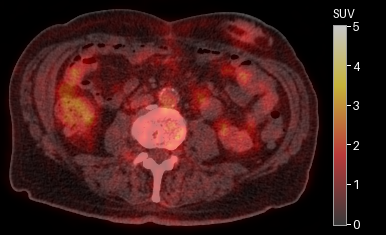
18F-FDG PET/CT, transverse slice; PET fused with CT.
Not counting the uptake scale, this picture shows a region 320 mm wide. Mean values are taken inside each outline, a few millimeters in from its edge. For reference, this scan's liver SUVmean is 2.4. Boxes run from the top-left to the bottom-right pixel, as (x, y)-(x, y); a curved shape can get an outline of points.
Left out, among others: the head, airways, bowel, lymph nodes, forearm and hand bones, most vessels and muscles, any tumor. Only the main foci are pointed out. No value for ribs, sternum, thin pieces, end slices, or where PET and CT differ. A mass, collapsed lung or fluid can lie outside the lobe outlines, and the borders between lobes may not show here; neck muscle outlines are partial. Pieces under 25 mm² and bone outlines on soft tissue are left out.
The slice passes through the abdomen.
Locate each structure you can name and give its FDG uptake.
Anatomy and uptake:
- Aorta: (158, 87)-(178, 106); SUVmean 1.8, below the liver
- Inferior vena cava: (132, 95)-(152, 106)
- Left deep back muscles: (164, 169)-(226, 206); SUVmean 0.8
- Right deep back muscles: (89, 167)-(151, 201); SUVmean 0.6
- Left psoas: (190, 121)-(217, 158); SUVmean 0.8
- Right psoas: (106, 115)-(129, 154); SUVmean 0.8
- Vertebrae (parts of two levels): (135, 111)-(185, 149) and (133, 153)-(146, 164) and outline (147, 159) (157, 164) (173, 160) (172, 168) (161, 174) (157, 201) (152, 198) (153, 173) (143, 165); SUVmean 1.7